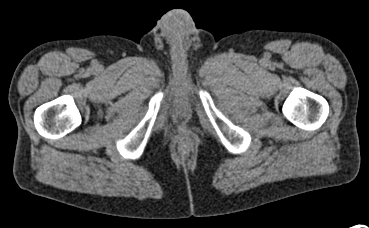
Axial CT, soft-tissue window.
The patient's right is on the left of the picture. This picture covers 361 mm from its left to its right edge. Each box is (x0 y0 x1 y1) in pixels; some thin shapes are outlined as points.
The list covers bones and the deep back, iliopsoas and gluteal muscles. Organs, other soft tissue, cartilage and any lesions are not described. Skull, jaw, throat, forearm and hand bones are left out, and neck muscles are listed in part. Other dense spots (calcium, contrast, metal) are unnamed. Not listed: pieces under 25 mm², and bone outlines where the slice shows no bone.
Pelvis.
The left inferior pubic (ischiopubic) ramus and ischium are at outline 200,91 210,95 214,107 232,125 247,132 250,141 245,150 234,153 226,148 203,107. Right inferior pubic (ischiopubic) ramus and ischium: outline 157,92 162,92 161,101 141,154 136,158 125,158 117,148 117,142 125,139 145,118 149,102. The left femur is at (282 87 328 131). Right femur at (34 95 81 139). Left gluteus maximus: (217 137 335 191). Right gluteus maximus: (34 146 158 196). Left iliopsoas: (282 79 293 88). The right iliopsoas is at (69 85 82 99).